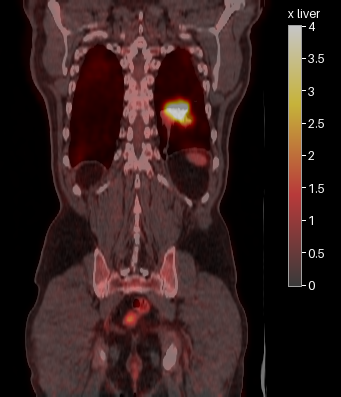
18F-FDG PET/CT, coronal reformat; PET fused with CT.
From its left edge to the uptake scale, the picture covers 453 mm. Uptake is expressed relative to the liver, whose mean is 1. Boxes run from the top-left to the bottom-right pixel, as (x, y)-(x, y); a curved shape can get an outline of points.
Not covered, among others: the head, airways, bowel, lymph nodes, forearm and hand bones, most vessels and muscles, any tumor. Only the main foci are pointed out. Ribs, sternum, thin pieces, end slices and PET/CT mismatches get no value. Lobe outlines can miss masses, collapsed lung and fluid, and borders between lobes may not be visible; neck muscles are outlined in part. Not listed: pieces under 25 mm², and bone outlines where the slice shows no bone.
The plane lies in the back part of the trunk.
Structures:
Lower lobe of the left lung: (155, 53)-(209, 155); about 0.5 x liver
Lower lobe of the right lung: (70, 66)-(122, 165); about 0.4 x liver
Upper lobe of the left lung: (177, 50)-(189, 58)
Upper lobe of the right lung: (78, 47)-(118, 87); about 0.7 x liver
Spleen: (187, 153)-(205, 165)
Left paraspinal muscles: (139, 178)-(180, 268) and (144, 9)-(164, 46); about 0.3 x liver
Right paraspinal muscles: (91, 175)-(133, 268) and (114, 13)-(137, 43); about 0.3 x liver
Left gluteus maximus: (183, 275)-(238, 396); about 0.2 x liver
Right gluteus maximus: (37, 266)-(95, 396); about 0.3 x liver
Left gluteus medius: (176, 253)-(196, 293); about 0.2 x liver
Right gluteus medius: (85, 259)-(89, 268)
Left iliac bone: (161, 247)-(176, 296); about 0.8 x liver
Left ischium: (163, 344)-(176, 368); about 0.3 x liver
Right iliac bone: (93, 247)-(108, 296); about 0.8 x liver
Right ischium: (100, 350)-(105, 362)
Sacrum: (106, 269)-(162, 296); about 0.7 x liver
Left scapula: outline (225, 0) (243, 0) (243, 5) (241, 8) (234, 9) (226, 24) (217, 34) (219, 65) (217, 83) (215, 90) (213, 90) (213, 69) (217, 62) (218, 52) (214, 34) (210, 33) (209, 30) (204, 30) (201, 33) (196, 27) (180, 27) (180, 25) (215, 28) (224, 12); about 0.3 x liver
Right scapula: outline (50, 0) (58, 3) (62, 27) (67, 28) (68, 31) (70, 28) (84, 28) (85, 25) (93, 25) (88, 30) (78, 30) (77, 33) (68, 34) (64, 63) (66, 74) (63, 74) (62, 71) (65, 41) (62, 37) (62, 31) (59, 30) (54, 21) (51, 9) (48, 8)
Vertebrae (parts of 15 levels): (139, 13)-(141, 18) and (139, 25)-(141, 33) and (120, 34)-(124, 40) and (131, 38)-(146, 46) and (122, 47)-(136, 58) and (142, 47)-(158, 58) and (129, 59)-(132, 77) and (144, 59)-(148, 71) and (128, 78)-(147, 96) and (128, 94)-(149, 112) and (128, 113)-(135, 124) and (141, 113)-(148, 124) and (128, 128)-(132, 140) and (144, 128)-(149, 137) and (123, 144)-(151, 168) and (124, 166)-(127, 174) and (147, 166)-(152, 177) and (135, 175)-(139, 187) and (134, 194)-(140, 212) and (134, 216)-(139, 230) and (134, 234)-(138, 243) and (132, 247)-(137, 262)
Right ribs: (84, 31)-(106, 40) and (108, 44)-(120, 52) and (75, 47)-(85, 58) and (121, 56)-(127, 68) and (70, 66)-(77, 74) and (124, 75)-(128, 83) and (69, 81)-(74, 93) and (125, 91)-(127, 99) and (66, 103)-(70, 115) and (123, 106)-(127, 118) and (120, 125)-(125, 137) and (63, 128)-(67, 140) and (114, 150)-(121, 158) and (63, 156)-(69, 168) and (73, 184)-(79, 196) and (104, 184)-(106, 187) and (99, 188)-(102, 190)
Left ribs: (180, 34)-(189, 40) and (160, 47)-(171, 52) and (190, 47)-(201, 55) and (150, 59)-(159, 68) and (199, 66)-(206, 74) and (147, 75)-(153, 83) and (203, 81)-(209, 93) and (148, 91)-(152, 99) and (205, 103)-(210, 118) and (148, 109)-(153, 118) and (151, 125)-(156, 133) and (212, 131)-(216, 143) and (154, 147)-(159, 158) and (213, 159)-(218, 168) and (158, 175)-(166, 183) and (202, 194)-(208, 202) and (185, 197)-(192, 205)
Focal uptake in the left lung field, in or next to the lower lobe of the left lung, at (163, 97)-(193, 127): peak above the display maximum of 4 x liver.